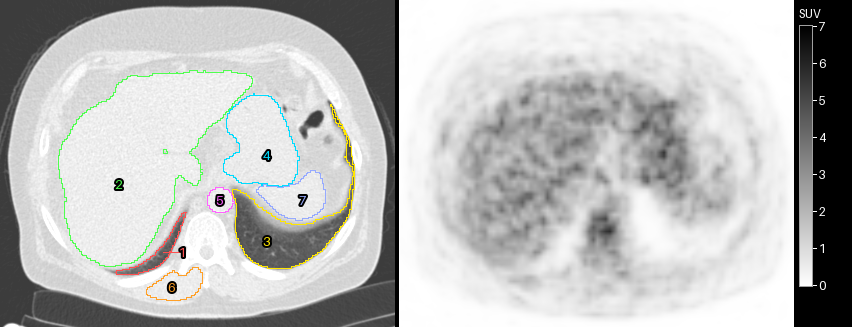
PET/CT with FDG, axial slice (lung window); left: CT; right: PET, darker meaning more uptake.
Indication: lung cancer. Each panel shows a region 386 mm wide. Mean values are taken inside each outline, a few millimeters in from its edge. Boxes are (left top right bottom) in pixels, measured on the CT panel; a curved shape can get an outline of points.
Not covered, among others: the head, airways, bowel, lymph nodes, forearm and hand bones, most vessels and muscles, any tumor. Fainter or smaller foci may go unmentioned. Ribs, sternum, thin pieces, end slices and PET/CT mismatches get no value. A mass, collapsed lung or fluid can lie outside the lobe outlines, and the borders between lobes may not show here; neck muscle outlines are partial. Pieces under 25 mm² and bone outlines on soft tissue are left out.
Level of the lung bases and upper abdomen.
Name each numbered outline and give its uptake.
1: right lower lobe
2: liver, SUVmean about 2.5
3: left lower lobe, SUVmean about 0.4, well below the liver
4: stomach, SUVmean about 3.1; in or next to it: peak SUV 5.4 in this picture
5: aorta, SUVmean about 1.8, below the liver
6: right deep back muscles, SUVmean about 1.0
7: spleen, SUVmean about 2.0, below the liver
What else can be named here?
Inferior vena cava: (176 176 182 182)
Left deep back muscles: (212 269 265 297); SUVmean about 1.3
Vertebrae (parts of two levels): (179 212 232 274) and (204 275 208 286); SUVmean about 3.5
Right ribs: (39 127 48 154) and (41 206 65 246) and outline 165,266 168,268 162,274 148,282 134,286 118,285 119,280 146,275
Left ribs: (329 93 337 103) and (352 141 360 166) and (329 216 355 254) and (242 261 285 279)